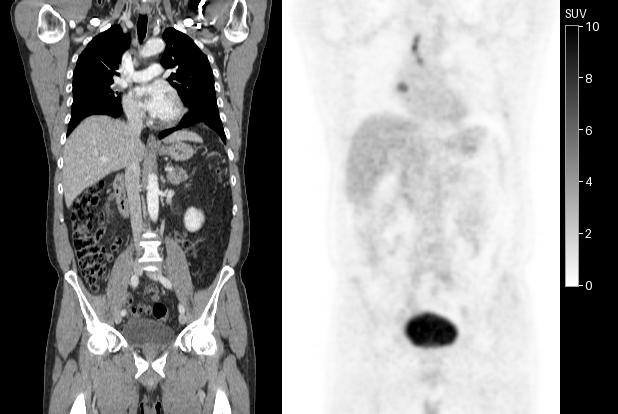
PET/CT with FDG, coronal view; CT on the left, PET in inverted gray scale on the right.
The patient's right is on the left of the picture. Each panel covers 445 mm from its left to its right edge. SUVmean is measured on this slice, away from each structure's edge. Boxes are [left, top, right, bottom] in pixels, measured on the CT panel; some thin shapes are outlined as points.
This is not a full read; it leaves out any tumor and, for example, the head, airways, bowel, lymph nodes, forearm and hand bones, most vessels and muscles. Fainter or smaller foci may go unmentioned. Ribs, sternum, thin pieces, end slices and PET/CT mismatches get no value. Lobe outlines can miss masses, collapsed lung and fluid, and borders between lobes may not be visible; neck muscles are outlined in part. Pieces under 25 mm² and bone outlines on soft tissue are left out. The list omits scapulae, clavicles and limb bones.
The plane lies in the middle of the trunk.
Structures:
- Left kidney: [185, 208, 202, 231]
- Liver: [62, 116, 130, 205] and [163, 131, 200, 143] and [134, 140, 143, 162]; mean SUV 2.6
- Lower lobe of the left lung: outline 209,92 215,94 215,104 217,105 217,113 224,133 224,141 213,128 205,123 195,123 184,128 178,128 159,138 162,131 179,126 183,116 189,113 190,109 185,103 194,101 202,94 208,94; mean SUV 0.5, well below the liver
- Lower lobe of the right lung: [67, 97, 121, 136]; mean SUV 0.5, well below the liver
- Middle lobe of the right lung: [73, 82, 119, 102]; mean SUV 0.5, well below the liver
- Upper lobe of the left lung: [161, 28, 213, 102]; mean SUV 0.5, well below the liver
- Upper lobe of the right lung: [73, 26, 128, 87]; mean SUV 0.4, well below the liver
- Pancreas: [166, 167, 188, 184]; mean SUV 1.8, below the liver
- Stomach with its contents: [158, 142, 193, 160]; mean SUV 2.0, below the liver
- Heart muscle: [158, 94, 185, 126]; mean SUV 2.1, below the liver
- Left atrium: [134, 84, 168, 117]; mean SUV 2.0, below the liver
- Right atrium: [122, 94, 143, 121]; mean SUV 1.8, below the liver
- Left ventricle: [158, 99, 175, 121]
- Aorta: [147, 174, 158, 222] and [140, 39, 163, 57]; mean SUV 1.9, below the liver
- Left iliac or femoral artery: [159, 275, 170, 287] and [178, 303, 184, 312]
- Right iliac or femoral artery: [131, 274, 137, 286] and [120, 309, 125, 316]
- Left iliac or femoral vein: [146, 270, 159, 280] and [178, 313, 185, 323]
- Right iliac or femoral vein: [134, 260, 140, 274] and [115, 315, 121, 323]
- IVC: [124, 118, 142, 252]; mean SUV 1.9, below the liver
- Portal or splenic vein: [100, 157, 109, 162] and [164, 167, 171, 171]
- Pulmonary artery: [130, 64, 162, 81]; mean SUV 1.8, below the liver
- Left gluteus medius: [225, 279, 243, 336]; mean SUV 1.0
- Right gluteus medius: [56, 292, 70, 342]; mean SUV 0.7
- Left gluteus minimus: [216, 290, 231, 338]; mean SUV 0.9
- Right gluteus minimus: [68, 285, 81, 331]; mean SUV 0.8
- Left iliopsoas muscle: outline 169,242 173,242 182,251 194,294 208,287 219,272 217,286 199,316 193,321 187,321 185,307 178,299 170,278 169,251 167,250 and [205, 360, 217, 377]; mean SUV 0.8
- Right iliopsoas muscle: [81, 251, 131, 323] and [82, 360, 95, 379]; mean SUV 0.9
- Left pelvic bone: outline 224,266 229,266 232,273 218,290 215,312 212,317 212,329 210,331 197,332 192,344 192,341 190,341 190,349 181,349 174,346 178,335 186,326 202,316 214,290 218,286 221,270 and [152, 352, 166, 376]; mean SUV 1.1
- Right pelvic bone: outline 70,270 74,272 81,293 98,321 121,333 127,345 126,347 109,351 103,339 98,334 93,334 87,329 86,318 82,314 76,290 65,278 66,272 and [133, 352, 147, 377]; mean SUV 1.2
- Vertebrae (parts of two levels): [144, 232, 152, 235] and [140, 242, 159, 259]
- Right ribs: [100, 24, 109, 31] and [84, 37, 90, 44] and [73, 54, 77, 61] and [67, 71, 72, 78] and [66, 84, 72, 93] and [67, 97, 72, 106] and [65, 114, 69, 123] and [60, 133, 65, 143] and [57, 157, 61, 168] and [58, 184, 61, 192]
- Left ribs: [174, 26, 184, 33] and [195, 41, 202, 48] and [207, 56, 212, 63] and [213, 69, 217, 78] and [214, 82, 219, 91] and [218, 99, 222, 106] and [219, 112, 224, 121] and [224, 129, 229, 138] and [228, 150, 232, 160] and [232, 176, 234, 184] and [232, 204, 236, 213]
Focal uptake in the chest, right of the midline, next to the upper lobe of the right lung, at [130, 36, 136, 51]: SUV up to 6.0 here. Focal uptake in the chest, right of the midline, next to the middle lobe of the right lung, at [115, 84, 125, 91]: SUV up to 5.4 here. A focus of increased uptake lies in the chest, near the midline, at [135, 58, 139, 63]; SUV up to 4.6 here.
There is increased uptake at [122, 311, 175, 347] (peak above the display maximum of SUV 10).